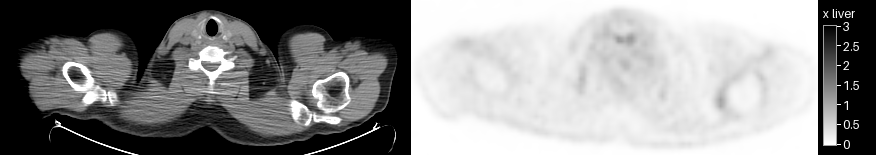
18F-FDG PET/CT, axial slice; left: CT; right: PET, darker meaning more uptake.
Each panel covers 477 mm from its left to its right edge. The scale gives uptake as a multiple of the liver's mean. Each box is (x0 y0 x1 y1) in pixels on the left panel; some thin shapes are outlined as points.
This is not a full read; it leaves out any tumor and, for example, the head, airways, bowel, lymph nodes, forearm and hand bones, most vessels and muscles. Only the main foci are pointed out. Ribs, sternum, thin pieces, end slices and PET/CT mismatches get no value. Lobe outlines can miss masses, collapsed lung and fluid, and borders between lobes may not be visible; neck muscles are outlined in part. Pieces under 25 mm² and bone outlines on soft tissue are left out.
The slice passes through the middle of the neck.
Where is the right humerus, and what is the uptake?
At (63 61 95 93); mean uptake 0.2 times the liver's.
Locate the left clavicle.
At (290 101 311 123).
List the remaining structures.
Right thyroid lobe: (192 30 196 36)
Left deep back muscles (part): (221 80 230 92)
Right deep back muscles (part): (186 79 200 91)
Right clavicle: (108 93 114 100)
Left humerus: (313 72 349 112); mean uptake 0.1 times the liver's
Cervical vertebrae (parts of two levels): (189 47 235 76) and (209 77 215 85)
Right scapula: (84 86 106 103)
Left scapula: (313 112 339 123)